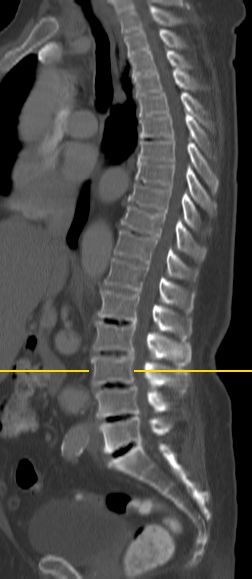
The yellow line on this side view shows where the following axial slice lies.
The slice is at L3.
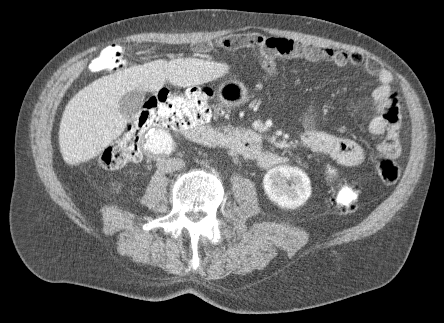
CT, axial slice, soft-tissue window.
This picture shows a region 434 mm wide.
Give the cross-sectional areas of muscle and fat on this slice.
Skeletal muscle: 163 cm², mean density 24 HU
Subcutaneous fat: 283 cm²
Visceral fat: 258 cm²